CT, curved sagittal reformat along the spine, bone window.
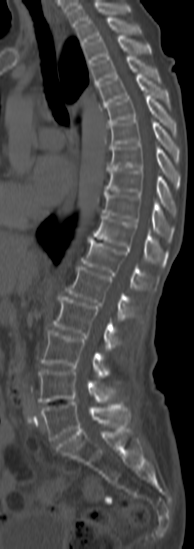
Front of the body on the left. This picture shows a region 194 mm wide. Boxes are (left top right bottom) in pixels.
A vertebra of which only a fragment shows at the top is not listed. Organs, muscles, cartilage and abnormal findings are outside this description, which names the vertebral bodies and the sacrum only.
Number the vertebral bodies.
The vertebral bodies shown are:
- T1: (69 9 85 23)
- T2: (76 23 96 40)
- T3: (84 41 107 59)
- T4: (90 60 114 79)
- T5: (98 80 124 102)
- T6: (108 101 134 121)
- T7: (111 123 138 143)
- T8: (112 147 141 167)
- T9: (109 169 142 191)
- T10: (105 195 140 219)
- T11: (96 219 134 245)
- T12: (86 243 124 272)
- L1: (70 268 110 301)
- L2: (56 298 96 334)
- L3: (43 333 83 365)
- L4: (40 370 75 401)
- L5: (43 404 77 437)
- Sacrum and coccyx: (56 426 169 539)